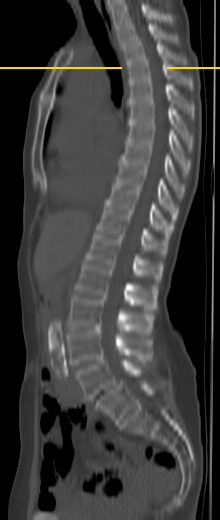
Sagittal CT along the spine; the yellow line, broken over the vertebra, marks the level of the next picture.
The line crosses the T4 vertebral body.
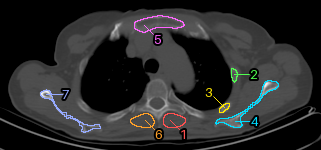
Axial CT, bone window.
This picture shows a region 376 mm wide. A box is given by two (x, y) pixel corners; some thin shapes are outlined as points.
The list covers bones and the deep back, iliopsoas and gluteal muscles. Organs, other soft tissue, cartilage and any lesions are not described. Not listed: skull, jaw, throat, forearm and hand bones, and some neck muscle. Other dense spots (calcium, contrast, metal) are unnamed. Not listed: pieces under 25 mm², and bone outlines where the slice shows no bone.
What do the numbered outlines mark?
1: left deep back muscles
2: left 2nd rib
3: left 3rd rib
4: left scapula
5: sternum
6: right deep back muscles
7: right scapula
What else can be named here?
T4 vertebra: outline (155, 79) (165, 84) (167, 100) (181, 107) (184, 113) (170, 109) (159, 118) (148, 111) (132, 113) (135, 107) (146, 103) (147, 86)
Left 1st rib: (201, 29)-(207, 39)
Left 4th rib: (170, 92)-(202, 117)
Right 1st rib: (110, 30)-(118, 39)
Right 2nd rib: (80, 58)-(86, 73)
Right 3rd rib: (78, 100)-(89, 112)
Right 4th rib: (106, 109)-(127, 120)